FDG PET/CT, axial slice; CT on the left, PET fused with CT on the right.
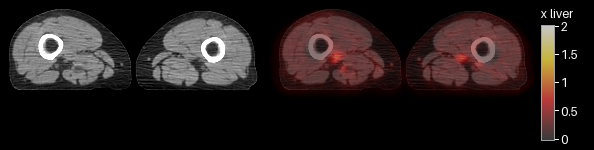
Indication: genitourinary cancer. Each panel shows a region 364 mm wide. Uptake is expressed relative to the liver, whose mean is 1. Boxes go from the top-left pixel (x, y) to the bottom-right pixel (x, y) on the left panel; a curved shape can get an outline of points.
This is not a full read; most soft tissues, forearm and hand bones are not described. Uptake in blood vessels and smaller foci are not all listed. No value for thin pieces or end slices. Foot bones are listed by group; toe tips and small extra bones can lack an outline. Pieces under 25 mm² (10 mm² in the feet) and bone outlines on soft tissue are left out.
Thigh level.
Structures:
Left femur: (201, 37) to (224, 62); mean uptake 0.2 times the liver's
Right femur: (38, 34) to (62, 59); mean uptake 0.1 times the liver's